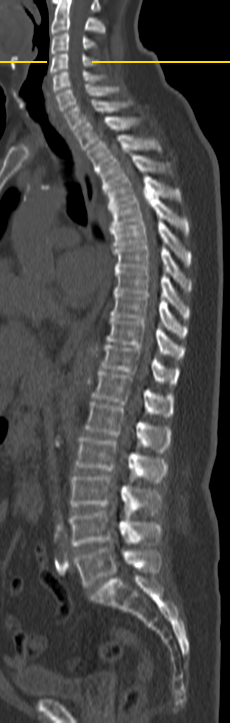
The yellow line on this side view shows where the following axial slice lies.
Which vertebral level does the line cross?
The line runs through the body of C4.
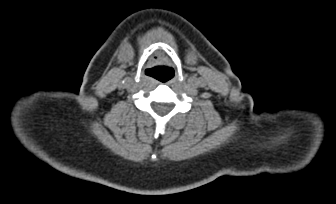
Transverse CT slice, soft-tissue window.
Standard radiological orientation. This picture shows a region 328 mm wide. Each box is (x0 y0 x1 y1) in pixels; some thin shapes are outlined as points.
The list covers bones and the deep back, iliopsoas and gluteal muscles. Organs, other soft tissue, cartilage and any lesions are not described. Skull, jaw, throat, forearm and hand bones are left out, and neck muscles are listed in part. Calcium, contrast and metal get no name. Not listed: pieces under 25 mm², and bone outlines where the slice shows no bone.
| Structure | Location |
|---|---|
| C4 vertebra | outline 159,86 167,86 174,94 182,92 192,100 185,100 182,94 175,96 180,103 190,104 190,108 169,117 164,131 156,137 156,120 136,105 139,98 133,95 142,90 153,91 |